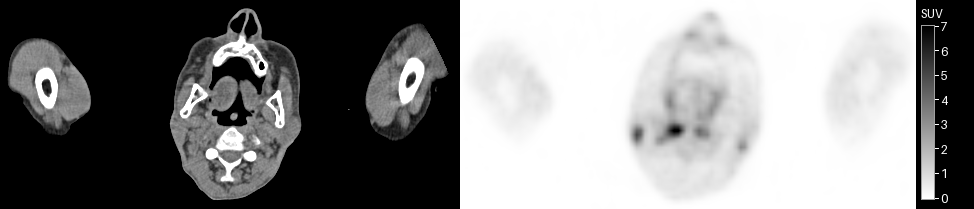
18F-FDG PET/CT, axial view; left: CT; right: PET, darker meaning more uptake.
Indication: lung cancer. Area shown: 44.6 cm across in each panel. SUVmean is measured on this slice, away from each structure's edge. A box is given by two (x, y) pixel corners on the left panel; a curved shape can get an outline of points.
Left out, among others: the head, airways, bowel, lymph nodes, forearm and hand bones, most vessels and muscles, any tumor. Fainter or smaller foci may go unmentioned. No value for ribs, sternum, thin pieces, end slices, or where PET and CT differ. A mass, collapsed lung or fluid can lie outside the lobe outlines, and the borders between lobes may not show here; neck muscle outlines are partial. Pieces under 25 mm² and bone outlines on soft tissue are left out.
Level of the upper cervical spine.
Anatomy and uptake:
- Left humerus: (399, 56)-(423, 103); SUVmean 0.4
- Right humerus: (36, 66)-(57, 108); SUVmean 0.3
- Cervical vertebrae (parts of two levels): (223, 128)-(243, 145) and (253, 137)-(260, 144) and (216, 139)-(241, 148) and (206, 148)-(217, 158) and (246, 151)-(255, 159) and (219, 157)-(240, 181)
There is a focus of increased uptake at the level of the upper neck, right of the midline, next to the spine (peak above SUV 7, the top of the scale), at (197, 119)-(225, 143). A focus of increased uptake lies at the level of the upper neck, far right of the midline, at (172, 125)-(183, 143); peak SUV 4.9 in this picture. There is a focus of increased uptake at the level of the upper neck, left of the midline, next to the spine (peak SUV 4.1 in this picture), at (234, 124)-(249, 138). A focus of increased uptake lies at the level of the upper neck, right of the midline, in front of the spine, at (206, 93)-(214, 109); peak SUV 3.3 in this picture. Focal uptake at the level of the upper neck, left of the midline, in front of the spine, at (238, 92)-(260, 119): peak SUV 3.1 in this picture. Focal uptake at the level of the upper neck, far left of the midline, at (279, 143)-(285, 149): peak SUV 3.1 in this picture. At the edge of a vertebra, degenerative change or muscle can take up FDG; infection, inflammation or a tumor can look the same.